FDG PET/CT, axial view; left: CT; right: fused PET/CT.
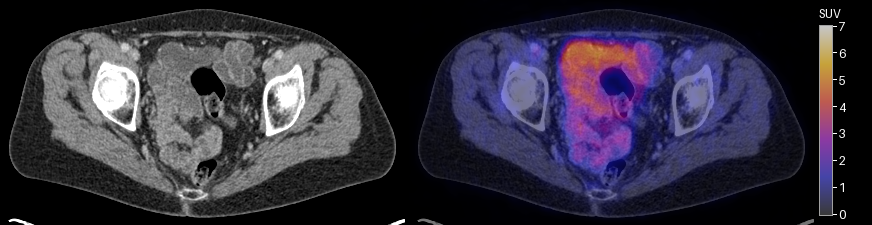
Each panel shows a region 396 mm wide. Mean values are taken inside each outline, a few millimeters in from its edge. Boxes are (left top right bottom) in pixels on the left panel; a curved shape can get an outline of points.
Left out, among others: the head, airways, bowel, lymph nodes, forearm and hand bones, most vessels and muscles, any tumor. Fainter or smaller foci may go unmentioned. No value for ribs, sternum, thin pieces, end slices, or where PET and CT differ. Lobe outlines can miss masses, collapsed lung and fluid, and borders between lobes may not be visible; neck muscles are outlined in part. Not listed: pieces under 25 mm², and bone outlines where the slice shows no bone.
Pelvis.
[{"structure": "urinary bladder", "location": "(154 42 216 101)", "uptake": "peak SUV 5.1 in this picture"}, {"structure": "left external iliac or femoral artery", "location": "(274 49 284 59)"}, {"structure": "right external iliac or femoral artery", "location": "(120 43 128 51)"}, {"structure": "left external iliac or femoral vein", "location": "(263 56 274 71)"}, {"structure": "right external iliac or femoral vein", "location": "(128 49 139 60)"}, {"structure": "left gluteus maximus", "location": "outline 352,127 356,127 353,140 347,151 341,154 309,157 250,188 220,191 221,184 235,173 281,144 298,136", "uptake": "SUVmean about 0.6"}, {"structure": "right gluteus maximus", "location": "outline 51,110 69,120 76,118 99,127 128,144 138,157 164,175 168,188 158,189 138,182 108,163 61,142 52,129", "uptake": "SUVmean about 0.6"}, {"structure": "left gluteus medius", "location": "(312 72 356 132)", "uptake": "SUVmean about 0.7"}, {"structure": "right gluteus medius", "location": "(43 53 77 119)", "uptake": "SUVmean about 0.7"}, {"structure": "left gluteus minimus", "location": "outline 325,69 333,72 330,94 307,123 295,126 317,86 320,73", "uptake": "SUVmean about 0.8"}, {"structure": "right gluteus minimus", "location": "outline 77,56 82,64 83,83 99,112 97,114 81,105 72,88 69,66", "uptake": "SUVmean about 0.9"}, {"structure": "left iliopsoas", "location": "(271 46 319 74)", "uptake": "SUVmean about 0.8"}, {"structure": "right iliopsoas", "location": "(91 36 130 65)", "uptake": "SUVmean about 0.9"}, {"structure": "left ilium and acetabulum", "location": "(263 64 304 135)", "uptake": "SUVmean about 0.7"}, {"structure": "right ilium and acetabulum", "location": "(94 61 139 129)", "uptake": "SUVmean about 0.6"}, {"structure": "coccyx or lowest sacrum", "location": "(180 189 204 199)"}, {"structure": "right femur", "location": "(94 76 121 102)"}]
On PET there is increased uptake at (154 42 224 76) and (163 89 170 93), in or next to the urinary bladder (highest among them: peak SUV 5.1 in this picture).